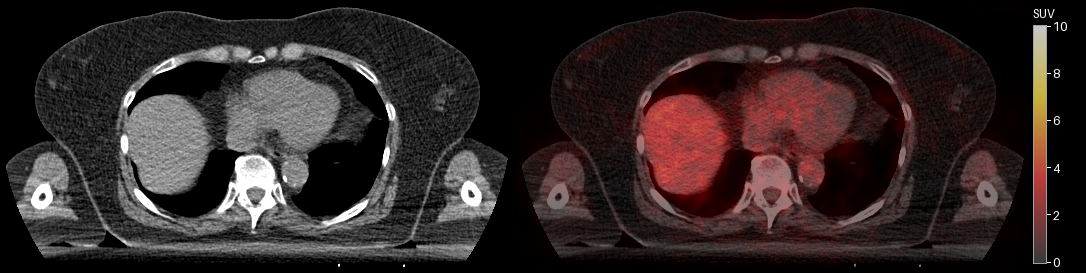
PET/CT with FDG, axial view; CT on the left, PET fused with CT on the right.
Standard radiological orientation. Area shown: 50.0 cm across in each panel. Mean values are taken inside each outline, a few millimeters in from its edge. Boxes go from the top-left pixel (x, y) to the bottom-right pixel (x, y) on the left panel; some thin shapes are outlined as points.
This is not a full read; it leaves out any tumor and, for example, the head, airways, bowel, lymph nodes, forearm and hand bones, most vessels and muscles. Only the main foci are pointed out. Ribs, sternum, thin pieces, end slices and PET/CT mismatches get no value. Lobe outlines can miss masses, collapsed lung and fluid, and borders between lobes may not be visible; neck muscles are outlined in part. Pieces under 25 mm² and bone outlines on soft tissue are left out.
Level of the lung bases and upper abdomen.
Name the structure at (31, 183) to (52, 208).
Right humerus, mean SUV 0.5.
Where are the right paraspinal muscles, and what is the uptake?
At (209, 208) to (250, 229); mean SUV 0.8.
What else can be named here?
Left humerus: (461, 181) to (480, 206); mean SUV 0.5
Lower lobe of the right lung: outline (214, 151) (234, 151) (236, 156) (222, 198) (205, 212) (197, 215) (172, 212) (155, 203) (141, 189) (160, 196) (190, 193) (198, 186); mean SUV 0.8, well below the liver
Upper lobe of the left lung: outline (331, 60) (364, 76) (373, 85) (387, 118) (375, 118) (374, 110) (358, 99) (354, 87) (332, 66)
Aorta: (281, 156) to (308, 187); mean SUV 2.1, below the liver
Right ventricle: (248, 71) to (316, 126); mean SUV 2.0, below the liver
Liver: (126, 94) to (208, 193); mean SUV 3.1
Right ribs: (152, 59) to (174, 73) and (124, 91) to (134, 107) and (121, 136) to (126, 153) and (217, 183) to (237, 212) and (135, 190) to (171, 218)
Lower lobe of the left lung: (294, 119) to (387, 215); mean SUV 0.4, well below the liver
IVC: (226, 133) to (254, 152)
Heart muscle: (278, 85) to (340, 149); mean SUV 1.9, below the liver
Left paraspinal muscles: (260, 210) to (305, 232); mean SUV 0.8
Left ventricle: (295, 93) to (334, 133); mean SUV 1.3, below the liver
Middle lobe of the right lung: (131, 62) to (223, 107); mean SUV 0.5, well below the liver
Right atrium: (224, 93) to (267, 142); mean SUV 2.1, below the liver
Left ribs: (357, 65) to (377, 82) and (386, 103) to (394, 119) and (383, 148) to (388, 166) and (273, 183) to (285, 204) and (321, 202) to (365, 226)
Vertebrae (parts of two levels): (235, 156) to (273, 204) and (241, 202) to (274, 226)